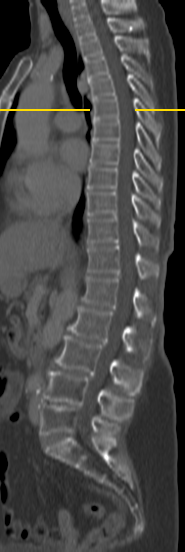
The yellow line on this side view shows where the following axial slice lies.
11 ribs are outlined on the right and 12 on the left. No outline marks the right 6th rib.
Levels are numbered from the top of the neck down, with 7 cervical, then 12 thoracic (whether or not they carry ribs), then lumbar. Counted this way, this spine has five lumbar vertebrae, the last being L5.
The line crosses the T6 vertebral body.
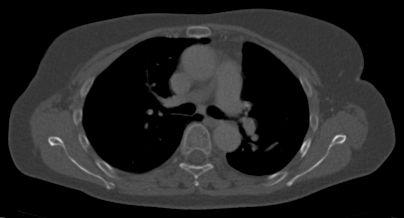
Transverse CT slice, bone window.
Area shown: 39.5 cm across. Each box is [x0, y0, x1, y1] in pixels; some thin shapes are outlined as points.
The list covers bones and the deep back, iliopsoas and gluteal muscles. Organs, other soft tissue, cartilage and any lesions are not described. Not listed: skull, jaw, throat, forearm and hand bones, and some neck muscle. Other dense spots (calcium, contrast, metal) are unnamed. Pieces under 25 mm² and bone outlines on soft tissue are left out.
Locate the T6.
At [182, 124, 211, 154] and [179, 163, 212, 177].
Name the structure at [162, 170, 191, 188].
Right paraspinal muscles.
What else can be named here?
Left rib 4: [310, 115, 317, 131]
Right rib 4: [73, 110, 81, 125]
Left scapula: outline 337,134 344,135 345,140 342,143 334,144 327,155 315,167 297,177 288,185 287,183 293,177 307,170 326,153 332,139
Right rib 3: [81, 78, 92, 96]
Left rib 5: [299, 140, 309, 157]
Left paraspinal muscles: [201, 172, 229, 189]
Right scapula: outline 51,136 59,137 62,140 68,154 78,164 113,185 108,188 100,178 81,169 70,159 60,145 51,145 49,143 48,138
Sternum: [187, 26, 210, 37]
Left rib 6: [264, 172, 286, 185]
Right rib 5: [96, 160, 117, 177] and [79, 135, 89, 151]
Left rib 3: [299, 78, 311, 96]